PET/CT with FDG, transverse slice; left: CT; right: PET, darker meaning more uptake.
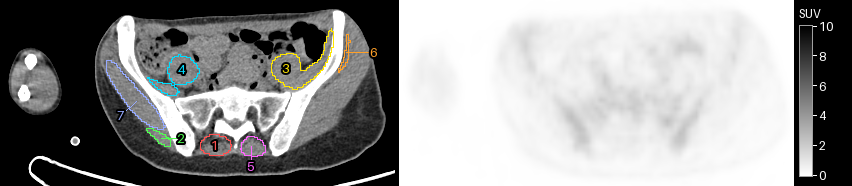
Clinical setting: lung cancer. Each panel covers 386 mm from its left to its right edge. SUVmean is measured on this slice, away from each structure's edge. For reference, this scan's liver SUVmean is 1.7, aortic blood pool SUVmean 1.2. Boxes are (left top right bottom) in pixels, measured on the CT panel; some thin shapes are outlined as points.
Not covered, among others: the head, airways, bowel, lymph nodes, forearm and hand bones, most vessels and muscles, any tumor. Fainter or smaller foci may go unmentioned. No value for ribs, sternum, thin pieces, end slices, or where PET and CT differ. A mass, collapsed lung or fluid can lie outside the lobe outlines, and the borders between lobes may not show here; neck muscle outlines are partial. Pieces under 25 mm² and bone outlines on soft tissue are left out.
Pelvis.
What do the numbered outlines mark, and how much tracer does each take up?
1: right deep back muscles, SUVmean 0.6
2: right gluteus maximus
3: left iliopsoas, SUVmean 0.7
4: right iliopsoas, SUVmean 0.7
5: left deep back muscles, SUVmean 0.5
6: left gluteus minimus
7: right gluteus medius, SUVmean 0.6
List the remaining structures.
Left iliac vein: (266 73 276 82)
Right iliac vein: (195 74 203 84)
Left gluteus maximus: (295 117 337 144); SUVmean 0.5
Left gluteus medius: outline 354,37 362,40 367,51 367,67 362,78 342,106 304,127 303,117 315,94 346,66; SUVmean 0.5
Right gluteus minimus: (118 63 128 75)
Left ilium: outline 336,10 344,15 340,65 307,102 286,151 273,155 271,135 284,118 291,95 314,81 328,63 333,49; SUVmean 1.5
Right ilium: outline 126,15 131,16 134,23 132,54 138,71 153,89 174,102 181,120 194,136 191,155 182,155 176,149 156,105 119,58 116,24; SUVmean 1.6
Sacrum: (175 87 289 147); SUVmean 1.6